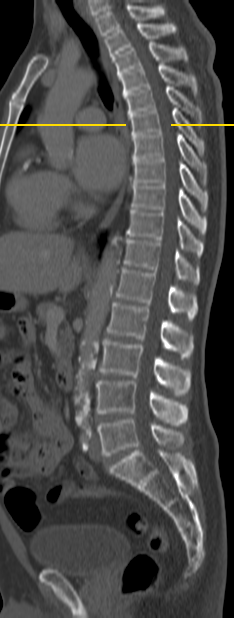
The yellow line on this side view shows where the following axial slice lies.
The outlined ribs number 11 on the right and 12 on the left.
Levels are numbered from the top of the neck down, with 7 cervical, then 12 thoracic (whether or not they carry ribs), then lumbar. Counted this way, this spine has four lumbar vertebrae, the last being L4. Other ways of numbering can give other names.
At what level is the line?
The line runs through the body of T6.
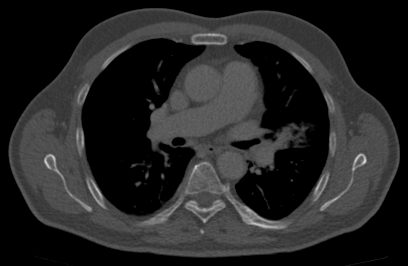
Axial CT, bone window.
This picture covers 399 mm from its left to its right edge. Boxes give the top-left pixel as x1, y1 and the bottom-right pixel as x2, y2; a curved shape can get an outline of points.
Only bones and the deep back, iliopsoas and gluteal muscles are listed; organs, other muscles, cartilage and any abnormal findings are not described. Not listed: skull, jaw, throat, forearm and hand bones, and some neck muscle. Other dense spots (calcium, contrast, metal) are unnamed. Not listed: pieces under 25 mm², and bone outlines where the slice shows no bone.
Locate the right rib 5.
At x1=76 y1=129 x2=83 y2=155.
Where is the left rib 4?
At x1=324 y1=93 x2=333 y2=112.
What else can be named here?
Sternum: x1=191 y1=33 x2=226 y2=44
Right rib 6: x1=87 y1=178 x2=106 y2=208
Left rib 7: outline 226,188 235,200 261,218 284,222 286,225 283,228 264,228 247,223 225,196
Right rib 4: x1=77 y1=84 x2=89 y2=104
Right rib 3: x1=102 y1=47 x2=127 y2=69
Left scapula: outline 360,153 365,156 366,161 355,169 349,187 337,199 321,210 320,208 325,202 346,188 351,178 353,161
Left rib 6: x1=313 y1=173 x2=327 y2=201
Right paraspinal muscles: x1=164 y1=213 x2=196 y2=235
Left rib 3: x1=293 y1=53 x2=312 y2=72
Right scapula: outline 48,154 55,157 57,169 68,190 88,205 91,210 87,210 71,197 60,176 46,166 44,158
T6: x1=187 y1=162 x2=223 y2=194 and x1=185 y1=202 x2=224 y2=221
Left paraspinal muscles: x1=208 y1=213 x2=247 y2=237
Right rib 7: outline 182,193 184,195 182,201 165,220 140,225 173,205
Left rib 5: x1=330 y1=133 x2=335 y2=155